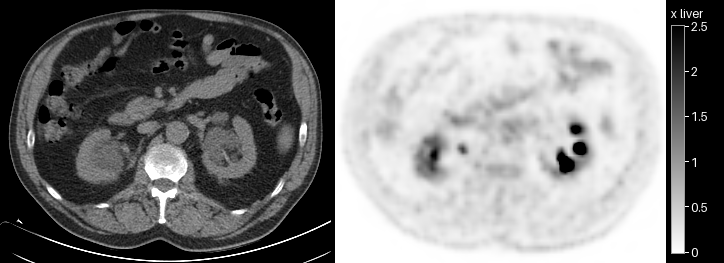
[18F]FDG PET/CT, axial slice; CT on the left, PET in inverted gray scale on the right.
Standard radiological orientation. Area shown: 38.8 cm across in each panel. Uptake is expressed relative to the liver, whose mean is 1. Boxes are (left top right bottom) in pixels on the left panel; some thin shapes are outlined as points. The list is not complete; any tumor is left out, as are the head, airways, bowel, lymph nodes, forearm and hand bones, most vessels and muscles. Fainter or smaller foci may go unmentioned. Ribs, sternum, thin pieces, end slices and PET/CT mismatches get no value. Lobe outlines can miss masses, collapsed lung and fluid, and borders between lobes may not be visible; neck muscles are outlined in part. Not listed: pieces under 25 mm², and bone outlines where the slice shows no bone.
Abdomen.
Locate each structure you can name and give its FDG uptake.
Outlined structures:
- Left kidney: (202 116 255 178); mean uptake 1.5 times the liver's
- Right kidney: (75 129 122 181); mean uptake 1.2 times the liver's
- Pancreas: (127 96 160 118); mean uptake 0.6 times the liver's
- Spleen: (278 125 292 151)
- Aorta: (166 121 188 143); mean uptake 0.9 times the liver's
- Inferior vena cava: (137 121 155 132)
- Left deep back muscles: (168 200 231 235); mean uptake 0.3 times the liver's
- Right deep back muscles: (88 198 157 231); mean uptake 0.3 times the liver's
- Left psoas: (184 172 191 186)
- Right psoas: (135 165 145 183)
- Vertebra: (145 157 186 181) and outline 154,189 162,193 175,190 172,197 168,196 164,200 163,222 159,221 160,199 158,196 152,194
- Right ribs: (27 131 33 147) and (47 187 60 199) and (97 204 108 207)
- Left ribs: (299 124 306 143) and (272 182 283 196) and (232 210 245 214)
On PET there is increased uptake at (222 151 239 172), (236 125 246 133) and (238 142 251 154), in or next to the left kidney (highest among them: peak above 2.5 times the liver's mean, the top of the scale). On PET there is increased uptake at (95 148 101 161), in or next to the right kidney (peak above 2.5 times the liver's mean, the top of the scale).